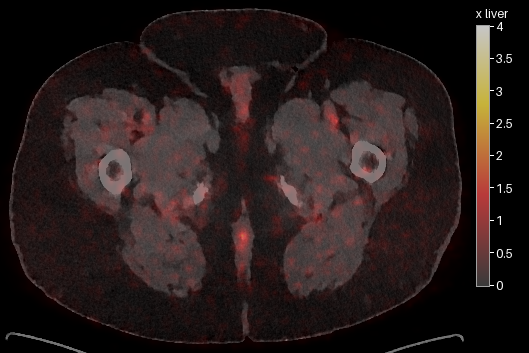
PET/CT with FDG, axial slice; fused image.
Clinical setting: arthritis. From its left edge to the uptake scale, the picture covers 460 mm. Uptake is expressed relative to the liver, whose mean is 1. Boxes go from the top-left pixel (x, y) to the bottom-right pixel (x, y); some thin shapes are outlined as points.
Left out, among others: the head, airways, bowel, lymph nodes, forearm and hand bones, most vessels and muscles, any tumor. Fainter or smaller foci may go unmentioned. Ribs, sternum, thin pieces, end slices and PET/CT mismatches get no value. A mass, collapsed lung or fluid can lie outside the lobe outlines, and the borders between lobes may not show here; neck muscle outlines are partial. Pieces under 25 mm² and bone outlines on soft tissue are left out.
Pelvic level.
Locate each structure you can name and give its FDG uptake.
Left gluteus maximus (289, 198) to (368, 290): mean uptake 0.2 times the liver's. Right gluteus maximus (124, 209) to (200, 290): mean uptake 0.2 times the liver's. Left ischium: (281, 177) to (297, 202). The right ischium is at (195, 185) to (206, 202). Left femur (351, 139) to (386, 182): mean uptake 0.2 times the liver's. Right femur (98, 148) to (131, 193): mean uptake 0.2 times the liver's.